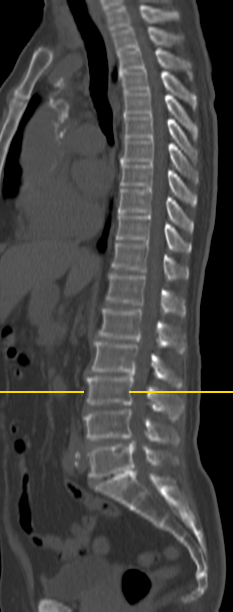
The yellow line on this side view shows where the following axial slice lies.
The slice is at L3.
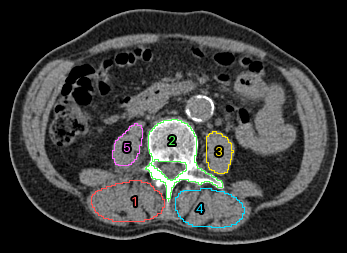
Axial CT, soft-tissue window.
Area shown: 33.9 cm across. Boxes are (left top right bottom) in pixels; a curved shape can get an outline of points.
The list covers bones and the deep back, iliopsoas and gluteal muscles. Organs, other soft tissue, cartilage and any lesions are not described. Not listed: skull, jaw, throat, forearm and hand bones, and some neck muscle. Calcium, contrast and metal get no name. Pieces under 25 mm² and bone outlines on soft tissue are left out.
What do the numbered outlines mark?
1: right paraspinal muscles
2: L3
3: left psoas muscle
4: left paraspinal muscles
5: right psoas muscle